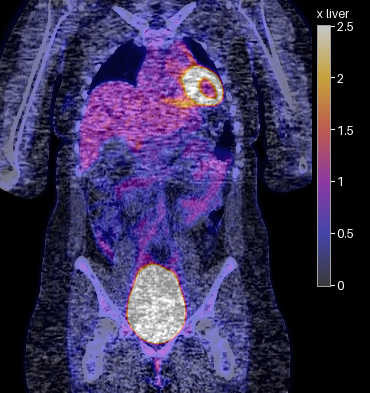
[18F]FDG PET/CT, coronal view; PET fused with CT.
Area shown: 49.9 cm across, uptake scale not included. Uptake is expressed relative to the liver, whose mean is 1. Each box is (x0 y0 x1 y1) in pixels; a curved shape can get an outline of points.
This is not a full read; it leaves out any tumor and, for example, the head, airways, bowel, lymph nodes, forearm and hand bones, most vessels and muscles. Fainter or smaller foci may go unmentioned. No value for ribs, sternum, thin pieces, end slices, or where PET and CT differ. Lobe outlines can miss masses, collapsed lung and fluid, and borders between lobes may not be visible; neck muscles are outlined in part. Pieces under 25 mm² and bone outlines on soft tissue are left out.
The plane lies in the front part of the trunk.
| Structure | Location | Uptake |
|---|---|---|
| bladder | (134 314 176 338) | peak above the display maximum of 2.5 x liver |
| gallbladder | (102 147 120 163) | about 0.4 x liver |
| liver | (79 84 196 179) | here 1.0 times the whole liver's mean |
| middle lobe of the right lung | (91 62 140 87) | about 0.3 x liver |
| upper lobe of the left lung | outline 185,40 190,40 200,45 207,59 214,65 221,83 205,66 197,62 194,54 185,46 | - |
| upper lobe of the right lung | (107 43 144 64) | about 0.2 x liver |
| pancreas | (130 141 184 179) | about 0.6 x liver |
| stomach with its contents | (182 114 207 144) | about 0.7 x liver |
| heart muscle | (181 69 220 108) | above the display maximum of 2.5 x liver |
| right atrium | (136 63 158 90) | about 0.9 x liver |
| left ventricle | (191 76 217 105) | about 2.1 x liver |
| right ventricle | (153 54 196 106) | about 1.0 x liver |
| aorta | (156 191 165 216) | about 0.7 x liver |
| left common iliac artery | (161 217 172 247) | - |
| left iliac artery | (171 262 175 275) and (177 280 180 289) | - |
| right iliac artery | outline 157,217 160,219 151,235 139,269 135,273 134,282 131,285 135,264 141,253 141,246 150,234 150,230 | - |
| left common iliac vein | (153 230 163 242) | - |
| left iliac vein | (178 289 184 304) | - |
| right common iliac vein | (141 226 147 242) | - |
| right iliac vein | (129 289 132 298) | - |
| left gluteus medius | (227 270 245 326) | about 0.2 x liver |
| right gluteus medius | (66 273 86 339) | about 0.3 x liver |
| left gluteus minimus | (216 280 229 327) | about 0.2 x liver |
| right gluteus minimus | (83 277 96 322) | about 0.2 x liver |
| left iliopsoas muscle | (172 233 224 310) | about 0.3 x liver |
| right iliopsoas muscle | (90 238 134 311) | about 0.3 x liver |
| left pelvic bone | outline 229,257 234,258 236,266 218,284 215,300 213,301 213,316 202,317 191,336 183,336 180,333 172,343 166,357 158,357 157,350 172,339 182,329 185,321 200,307 205,296 218,279 224,262 | about 0.6 x liver |
| right iliac bone and acetabulum | outline 77,257 83,257 88,262 107,297 132,330 133,333 130,336 122,338 111,320 101,320 97,316 99,304 96,290 86,274 76,269 74,264 | about 0.6 x liver |
| right pubis | (140 340 154 357) | about 0.8 x liver |
| left clavicle | (166 3 194 30) | about 0.5 x liver |
| right clavicle | (113 6 148 31) | about 0.5 x liver |
| left femur | (196 318 234 379) | about 0.3 x liver |
| right femur | (82 318 117 383) | about 0.3 x liver |
| left humerus | outline 239,0 262,0 263,18 290,92 293,109 286,102 252,26 239,12 and (299 155 306 172) | about 0.3 x liver |
| right humerus | outline 49,0 68,0 71,8 57,26 23,125 17,150 18,179 13,184 7,175 12,169 7,160 7,145 35,57 46,30 | about 0.3 x liver |
| left scapula | (226 1 230 6) | - |
| right scapula | (79 4 82 9) | - |
| sternum | (142 28 173 47) | - |
| right ribs | (110 47 116 52) and (96 65 99 71) and (87 78 91 84) and (82 91 86 99) and (82 106 85 113) and (76 122 79 131) and (75 144 78 152) and (76 167 79 175) | - |
| left ribs | (202 43 205 49) and (214 62 218 66) and (221 76 225 83) and (226 92 229 100) and (230 106 234 115) and (235 123 238 131) and (236 144 239 152) and (232 169 236 176) | - |
On PET there is increased uptake at (127 264 184 342), in or next to the bladder (peak above the display maximum of 2.5 x liver). The bladder's uptake reaches beyond its CT outline.